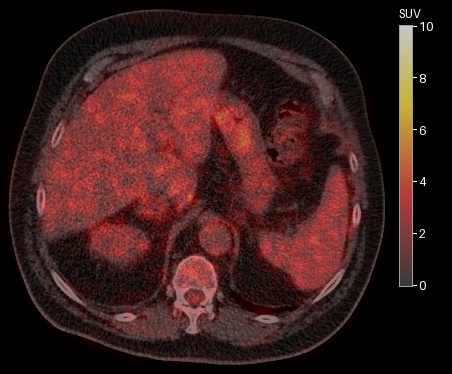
PET/CT with FDG, axial slice; PET fused with CT.
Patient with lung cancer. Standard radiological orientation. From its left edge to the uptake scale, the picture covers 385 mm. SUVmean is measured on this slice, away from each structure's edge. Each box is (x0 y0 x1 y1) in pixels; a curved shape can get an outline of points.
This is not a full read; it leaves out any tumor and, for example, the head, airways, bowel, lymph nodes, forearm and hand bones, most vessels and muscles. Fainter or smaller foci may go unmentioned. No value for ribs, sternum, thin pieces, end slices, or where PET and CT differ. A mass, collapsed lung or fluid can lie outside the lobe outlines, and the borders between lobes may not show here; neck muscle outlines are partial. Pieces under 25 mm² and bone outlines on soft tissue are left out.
Abdominal level.
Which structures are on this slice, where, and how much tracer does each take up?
The right adrenal gland is at (134 202 169 218). The right kidney is at (91 227 147 263), SUVmean 2.2. The liver is at (45 50 226 238), SUVmean 2.4. Left lower lobe at (236 298 259 312). Spleen (257 165 347 290): SUVmean 2.5. Stomach, (213 93 276 215), SUVmean 2.7; within 1 cm of its outline or inside it: peak SUV 4.9 in this picture. Aorta, (199 224 230 255), SUVmean 1.9. Inferior vena cava at (147 188 175 204). Portal and splenic vein at (156 125 170 146). Left deep back muscles (200 311 263 341): SUVmean 0.6. Right deep back muscles (127 308 186 337): SUVmean 1.0. Vertebrae (parts of two levels) (173 256 216 318) and outline 177,305 207,308 209,310 209,312 202,312 196,316 195,327 198,330 196,332 187,332 187,328 190,326 190,318: SUVmean 2.6. Right ribs: (51 125 62 146) and (37 188 44 215) and (53 273 84 304) and (116 313 135 320). Left ribs at (350 154 356 170) and (353 205 360 226) and (311 271 343 303) and (254 316 276 321).